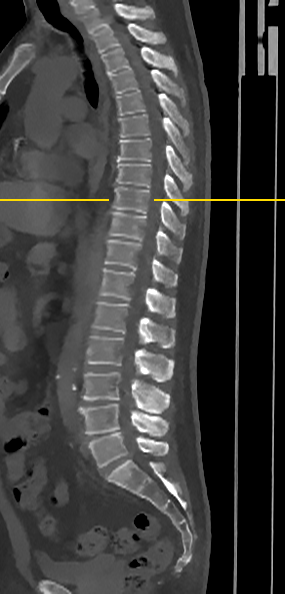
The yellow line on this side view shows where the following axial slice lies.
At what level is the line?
The slice is at T9.
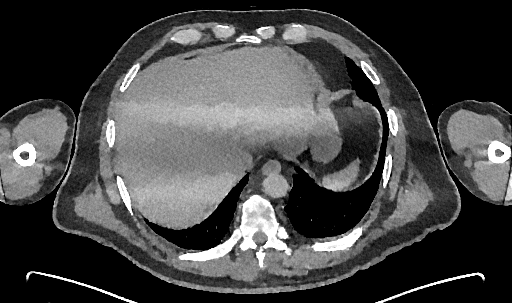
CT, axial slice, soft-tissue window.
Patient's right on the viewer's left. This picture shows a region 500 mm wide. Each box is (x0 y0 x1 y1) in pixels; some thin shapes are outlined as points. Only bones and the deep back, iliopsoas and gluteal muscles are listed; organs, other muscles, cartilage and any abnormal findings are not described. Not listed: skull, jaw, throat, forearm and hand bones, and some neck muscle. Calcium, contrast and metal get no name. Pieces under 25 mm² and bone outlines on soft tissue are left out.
| Structure | Location |
|---|---|
| part of T8 | (257 252 265 265) |
| T9 vertebra | (240 195 282 249) |
| left 6th rib | (361 62 379 84) |
| left 7th rib | (388 110 396 135) |
| left 8th rib | (383 156 391 188) |
| left 9th rib | outline 355,230 359,230 359,234 353,243 342,249 315,251 292,245 336,241 and (278 227 290 241) |
| right 6th rib | (120 65 137 92) |
| right 7th rib | (107 121 114 148) |
| right 8th rib | (118 178 133 214) |
| right 9th rib | outline 237,229 241,234 240,240 223,255 205,260 180,257 214,249 227,242 |
| sternum | (238 35 259 42) |
| left humerus | (488 141 510 163) |
| right humerus | (12 143 36 166) |
| left deep back muscles | (264 250 320 272) |
| right deep back muscles | (208 253 257 277) |